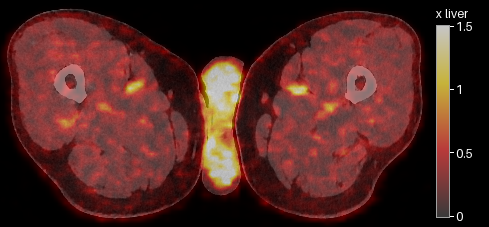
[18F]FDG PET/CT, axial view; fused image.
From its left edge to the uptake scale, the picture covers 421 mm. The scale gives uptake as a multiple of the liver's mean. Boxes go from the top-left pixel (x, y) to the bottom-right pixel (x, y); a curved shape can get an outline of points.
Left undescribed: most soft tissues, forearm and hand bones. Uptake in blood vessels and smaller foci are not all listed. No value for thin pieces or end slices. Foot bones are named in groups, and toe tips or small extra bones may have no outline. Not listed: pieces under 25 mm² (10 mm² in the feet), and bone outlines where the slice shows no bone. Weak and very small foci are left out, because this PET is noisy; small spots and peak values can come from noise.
Thighs.
Left femur (346, 63) to (377, 102): mean uptake 0.2 times the liver's. Right femur, (54, 63) to (85, 101), mean uptake 0.2 times the liver's.
An area of increased uptake lies between the thighs, covering (201, 62) to (242, 186); peak above 1.5 times the liver's mean, the top of the scale. A focus of increased uptake lies in the left thigh, at (287, 85) to (307, 94); peak above 1.5 times the liver's mean, the top of the scale. There is a focus of increased uptake in the right thigh (peak uptake 1.4 times the liver's mean), at (125, 81) to (142, 92). Blood vessels and other physiologic uptake can look like this, as can disease.